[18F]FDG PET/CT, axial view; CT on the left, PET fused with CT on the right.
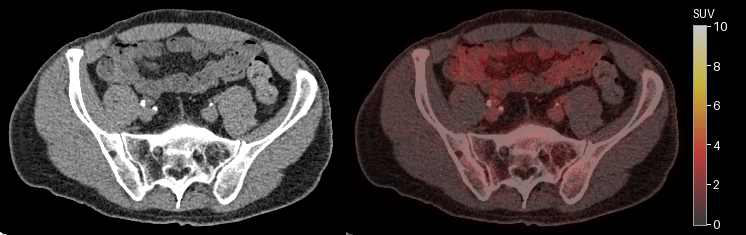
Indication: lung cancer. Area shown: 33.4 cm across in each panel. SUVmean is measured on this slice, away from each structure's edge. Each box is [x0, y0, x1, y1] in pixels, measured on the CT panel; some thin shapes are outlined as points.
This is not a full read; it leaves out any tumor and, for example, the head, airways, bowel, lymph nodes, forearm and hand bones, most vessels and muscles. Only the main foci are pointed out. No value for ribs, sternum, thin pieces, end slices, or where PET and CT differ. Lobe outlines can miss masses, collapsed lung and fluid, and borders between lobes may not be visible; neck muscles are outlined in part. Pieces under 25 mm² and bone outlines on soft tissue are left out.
Pelvic level.
Outlined structures:
- Left iliac artery: [212, 96, 219, 102]
- Right iliac artery: [140, 100, 151, 106]
- Left iliac vein: [202, 107, 218, 122]
- Right iliac vein: [139, 107, 151, 120]
- Left deep back muscles: [185, 187, 211, 209]; SUVmean 0.6
- Right deep back muscles: [145, 189, 173, 209]; SUVmean 0.7
- Left gluteus maximus: [240, 175, 281, 202]; SUVmean 0.5
- Right gluteus maximus: outline 48,146 57,147 78,163 107,175 124,193 128,205 114,202 94,186 63,171 49,157; SUVmean 0.5
- Left gluteus medius: outline 316,101 321,112 304,151 293,162 270,174 249,176 259,156 293,129; SUVmean 0.6
- Right gluteus medius: outline 46,73 53,76 54,97 62,114 101,152 107,168 89,165 46,139 38,129 35,103 38,84; SUVmean 0.6
- Right gluteus minimus: outline 62,64 67,67 68,102 87,131 75,126 58,106 55,78; SUVmean 0.6
- Left iliopsoas: [217, 87, 295, 140]; SUVmean 0.7
- Right iliopsoas: [80, 73, 136, 131]; SUVmean 0.6
- Left ilium: outline 298,68 306,69 317,83 311,105 291,127 255,155 234,199 228,203 219,202 213,193 219,172 238,156 243,143 248,145 262,140 285,122 292,111; SUVmean 1.1
- Right ilium: outline 71,48 82,51 77,62 77,78 85,110 104,131 119,134 123,154 136,169 143,189 139,199 133,199 121,187 97,138 72,108 66,58 67,49; SUVmean 1.1
- Sacrum: [121, 126, 238, 205]; SUVmean 1.1